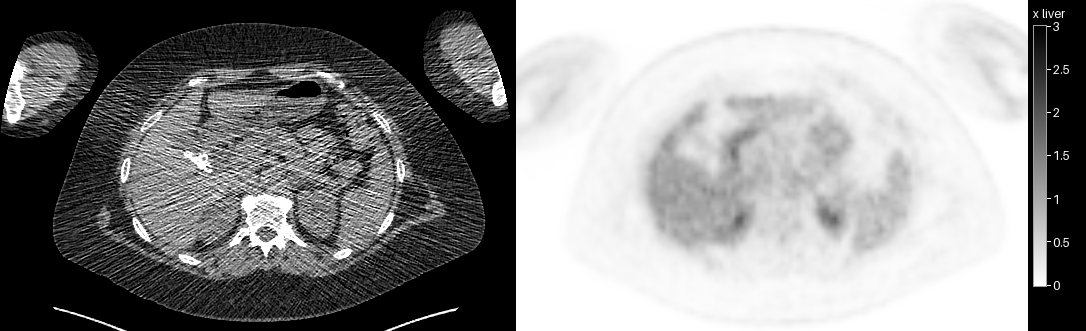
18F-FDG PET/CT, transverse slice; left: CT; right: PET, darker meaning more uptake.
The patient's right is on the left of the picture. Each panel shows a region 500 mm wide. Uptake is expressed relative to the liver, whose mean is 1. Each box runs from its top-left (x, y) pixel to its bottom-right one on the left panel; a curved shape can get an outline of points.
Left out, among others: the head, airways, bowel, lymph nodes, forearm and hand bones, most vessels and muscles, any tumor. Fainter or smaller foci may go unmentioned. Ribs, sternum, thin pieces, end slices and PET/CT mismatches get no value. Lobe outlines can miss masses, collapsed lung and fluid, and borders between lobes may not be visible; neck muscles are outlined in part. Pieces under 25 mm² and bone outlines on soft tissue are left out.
Abdomen.
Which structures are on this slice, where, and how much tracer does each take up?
[{"structure": "left adrenal", "location": "(292, 178) to (301, 185)"}, {"structure": "gallbladder", "location": "(175, 134) to (192, 148)"}, {"structure": "left kidney", "location": "(298, 191) to (335, 237)", "uptake": "about 1.1 x liver"}, {"structure": "right kidney", "location": "(201, 200) to (237, 240)", "uptake": "about 1.3 x liver"}, {"structure": "liver", "location": "(130, 88) to (277, 250)", "uptake": "here 0.9 times the whole liver's mean"}, {"structure": "pancreas", "location": "outline (269, 120) (277, 120) (279, 126) (292, 132) (303, 148) (307, 168) (337, 181) (340, 190) (335, 193) (326, 185) (299, 177) (278, 145) (262, 151) (255, 159) (241, 161) (236, 156) (238, 143)", "uptake": "about 0.6 x liver"}, {"structure": "spleen", "location": "(336, 148) to (393, 248)", "uptake": "about 0.7 x liver"}, {"structure": "stomach with its contents", "location": "(219, 79) to (326, 136)", "uptake": "about 0.5 x liver"}, {"structure": "aorta", "location": "(264, 169) to (287, 193)", "uptake": "about 0.8 x liver"}, {"structure": "IVC", "location": "(230, 168) to (257, 193)", "uptake": "about 0.9 x liver"}, {"structure": "left paraspinal muscles", "location": "(272, 247) to (327, 274)", "uptake": "about 0.2 x liver"}, {"structure": "right paraspinal muscles", "location": "(209, 247) to (260, 275)", "uptake": "about 0.2 x liver"}, {"structure": "left humerus", "location": "(492, 79) to (505, 105)", "uptake": "about 0.2 x liver"}, {"structure": "right humerus", "location": "(5, 72) to (24, 122)", "uptake": "about 0.2 x liver"}, {"structure": "vertebra", "location": "(242, 195) to (290, 254)", "uptake": "about 0.5 x liver"}, {"structure": "right ribs", "location": "(141, 112) to (159, 129) and (121, 158) to (130, 182) and (134, 218) to (150, 242) and (230, 228) to (247, 245) and (180, 255) to (199, 263)"}, {"structure": "left ribs", "location": "(374, 112) to (390, 131) and (397, 159) to (404, 180) and (378, 213) to (393, 232) and (286, 227) to (305, 245) and (334, 249) to (350, 259)"}]